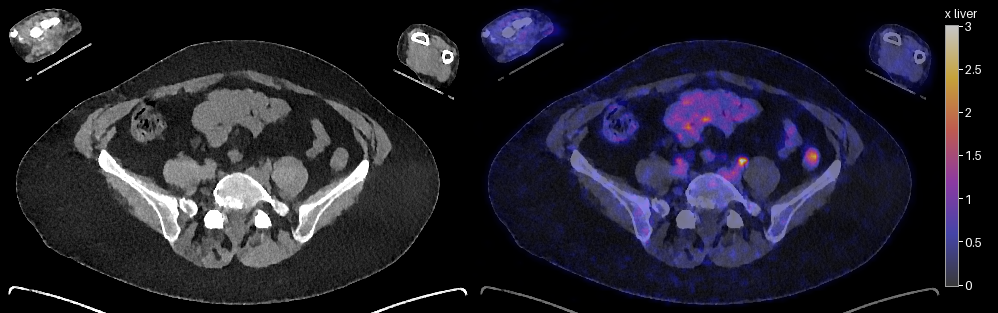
FDG PET/CT, transverse slice; CT on the left, PET fused with CT on the right.
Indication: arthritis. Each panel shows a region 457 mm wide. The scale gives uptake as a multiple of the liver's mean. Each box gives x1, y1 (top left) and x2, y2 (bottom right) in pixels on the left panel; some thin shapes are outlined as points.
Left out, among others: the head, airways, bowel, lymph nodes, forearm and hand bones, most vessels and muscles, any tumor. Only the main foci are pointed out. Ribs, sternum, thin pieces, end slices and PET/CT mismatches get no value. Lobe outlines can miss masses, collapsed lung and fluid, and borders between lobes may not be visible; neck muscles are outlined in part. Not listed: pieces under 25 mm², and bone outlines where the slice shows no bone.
Level of the iliac crests.
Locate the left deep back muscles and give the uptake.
At x1=243 y1=231 x2=293 y2=265; mean uptake 0.2 times the liver's.
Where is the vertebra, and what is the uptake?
At x1=214 y1=172 x2=288 y2=214 and x1=207 y1=215 x2=222 y2=228 and x1=255 y1=217 x2=266 y2=226; mean uptake 0.5 times the liver's.
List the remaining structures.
Right iliac vein: x1=203 y1=166 x2=214 y2=179
Right psoas: x1=164 y1=157 x2=202 y2=188; mean uptake 0.2 times the liver's
Right iliacus: x1=134 y1=175 x2=163 y2=193
Left psoas: x1=271 y1=158 x2=305 y2=196; mean uptake 0.2 times the liver's
Right iliac artery: x1=204 y1=158 x2=216 y2=166
Left gluteus medius: outline 357,186 362,186 362,191 356,202 333,222 320,225 326,210 341,195
Right deep back muscles: x1=180 y1=224 x2=230 y2=265; mean uptake 0.2 times the liver's
Right gluteus medius: outline 104,174 113,175 136,190 154,210 157,228 147,225 130,209 104,182; mean uptake 0.2 times the liver's
Left iliacus: x1=309 y1=194 x2=316 y2=199
Left iliac artery: x1=263 y1=161 x2=271 y2=171
Right ilium: outline 103,149 126,174 147,189 174,198 180,230 173,242 164,237 154,207 133,186 98,163; mean uptake 0.5 times the liver's
Sacrum: x1=178 y1=198 x2=197 y2=216 and x1=207 y1=210 x2=216 y2=214
Left iliac vein: x1=247 y1=167 x2=268 y2=185
Left ilium: outline 363,160 368,161 368,169 362,180 323,210 314,224 313,234 305,242 295,239 301,204 322,198 342,183; mean uptake 0.4 times the liver's
Further areas of uptake in the abdomen or pelvis: x1=338 y1=154 x2=343 y2=158; peak uptake 2.5 times the liver's mean.